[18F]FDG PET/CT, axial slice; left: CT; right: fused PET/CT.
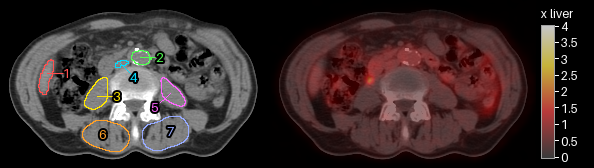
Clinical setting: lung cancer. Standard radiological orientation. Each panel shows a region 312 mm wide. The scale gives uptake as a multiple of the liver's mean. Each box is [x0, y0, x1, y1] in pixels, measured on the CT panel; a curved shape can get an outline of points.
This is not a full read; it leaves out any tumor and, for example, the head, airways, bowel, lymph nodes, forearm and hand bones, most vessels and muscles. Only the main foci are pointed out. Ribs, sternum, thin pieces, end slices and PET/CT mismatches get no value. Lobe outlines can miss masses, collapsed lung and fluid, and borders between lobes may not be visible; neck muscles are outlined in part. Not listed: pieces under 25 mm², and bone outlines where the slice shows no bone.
The slice passes through the abdomen.
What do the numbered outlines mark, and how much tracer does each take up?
1: liver
2: aorta, mean uptake 0.9 times the liver's
3: right psoas, mean uptake 0.4 times the liver's
4: inferior vena cava
5: left psoas, mean uptake 0.4 times the liver's
6: right deep back muscles, mean uptake 0.3 times the liver's
7: left deep back muscles, mean uptake 0.4 times the liver's
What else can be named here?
Vertebrae (parts of two levels): [110, 81, 159, 119] and [140, 110, 153, 120] and [117, 111, 128, 120] and [134, 130, 137, 136]